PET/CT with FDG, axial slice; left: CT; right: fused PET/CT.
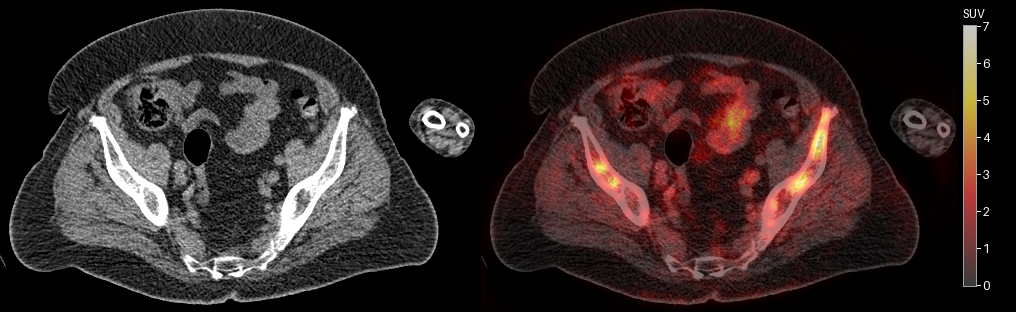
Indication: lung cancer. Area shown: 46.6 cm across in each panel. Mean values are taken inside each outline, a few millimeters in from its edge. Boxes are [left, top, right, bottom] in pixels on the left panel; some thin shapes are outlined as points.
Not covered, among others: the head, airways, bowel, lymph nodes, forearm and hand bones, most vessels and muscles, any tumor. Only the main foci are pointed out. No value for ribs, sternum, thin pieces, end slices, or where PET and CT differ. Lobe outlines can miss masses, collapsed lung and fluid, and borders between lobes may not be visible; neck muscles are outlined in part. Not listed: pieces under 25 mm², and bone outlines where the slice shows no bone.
Pelvic level.
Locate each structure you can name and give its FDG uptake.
| Structure | Location | Uptake |
|---|---|---|
| left iliac artery | [274, 155, 282, 165] | - |
| right iliac artery | [174, 160, 185, 170] | - |
| left external iliac vein | [266, 169, 279, 184] | - |
| right iliac vein | [174, 171, 187, 184] | - |
| left gluteus maximus | outline 359,217 372,219 372,228 367,233 326,248 295,267 285,270 273,267 286,255 307,245 323,229 | mean SUV 0.5 |
| right gluteus maximus | outline 63,214 87,217 138,232 176,257 184,265 185,273 174,278 135,254 71,238 60,225 | mean SUV 0.5 |
| left gluteus medius | [316, 138, 387, 224] | mean SUV 1.0 |
| right gluteus medius | [57, 143, 138, 224] | mean SUV 0.9 |
| left gluteus minimus | outline 353,122 367,135 358,171 349,184 322,199 323,192 345,168 346,129 | mean SUV 1.0 |
| right gluteus minimus | outline 89,134 98,138 104,167 136,208 128,207 109,193 92,171 85,150 85,138 | mean SUV 1.1 |
| left iliopsoas muscle | [283, 114, 338, 181] | mean SUV 0.7 |
| right iliopsoas muscle | [112, 128, 168, 182] | mean SUV 0.8 |
| left iliac bone | outline 342,108 353,108 355,113 345,129 341,173 319,195 309,216 279,250 277,232 286,195 322,164 339,128 | mean SUV 2.1 outside the foci |
| right iliac bone | outline 92,117 104,118 108,131 131,168 161,189 167,205 165,224 149,221 134,198 111,176 102,137 91,121 | mean SUV 1.6 outside the foci |
| sacrum | outline 271,242 276,253 265,267 249,268 239,276 223,270 216,279 205,268 189,270 183,259 183,255 188,255 199,263 210,263 220,257 239,257 245,263 252,263 268,250 | mean SUV 0.8 |
Focal uptake in the left iliac bone, at [331, 129, 344, 156]: SUV up to 6.7 here. Focal uptake in the left iliac bone, at [312, 175, 325, 189]: SUV up to 6.2 here. A focus of increased uptake lies in the right iliac bone, at [129, 178, 136, 186]; SUV up to 5.6 here. Focal uptake in the right iliac bone, at [114, 163, 124, 172]: SUV up to 5.4 here. A focus of increased uptake lies in the left iliac bone, at [341, 114, 346, 121]; SUV up to 4.3 here.